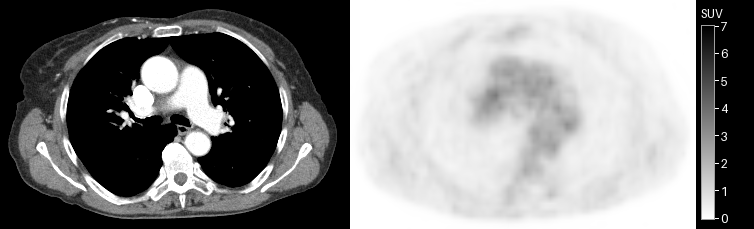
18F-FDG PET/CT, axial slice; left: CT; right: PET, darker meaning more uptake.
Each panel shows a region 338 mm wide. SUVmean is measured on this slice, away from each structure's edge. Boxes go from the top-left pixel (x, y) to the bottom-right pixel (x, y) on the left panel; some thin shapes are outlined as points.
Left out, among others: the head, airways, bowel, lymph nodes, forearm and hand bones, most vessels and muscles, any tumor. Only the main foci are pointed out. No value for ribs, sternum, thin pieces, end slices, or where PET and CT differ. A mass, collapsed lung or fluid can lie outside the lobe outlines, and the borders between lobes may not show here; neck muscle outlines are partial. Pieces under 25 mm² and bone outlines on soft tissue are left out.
Chest.
Structures:
Left lower lobe: (199, 143) to (268, 187); SUVmean about 0.6
Right lower lobe: (85, 125) to (176, 196); SUVmean about 0.5
Left upper lobe: (169, 32) to (281, 157); SUVmean about 0.5
Right upper lobe: (68, 38) to (167, 164); SUVmean about 0.6
Aorta: (142, 55) to (178, 93) and (185, 131) to (210, 156); SUVmean about 2.3
Pulmonary artery: (162, 66) to (219, 133) and (142, 108) to (153, 113); SUVmean about 2.2
Left deep back muscles: (188, 191) to (213, 207); SUVmean about 0.9
Right deep back muscles: (149, 194) to (178, 208); SUVmean about 1.0
Left scapula: (261, 143) to (311, 191)
Right scapula: (37, 142) to (84, 189)
Sternum: (154, 25) to (181, 36)
Vertebrae (parts of two levels): (171, 145) to (185, 153) and outline (169, 145) (178, 145) (172, 145) (170, 150) (181, 152) (179, 155) (186, 152) (190, 155) (191, 174) (204, 181) (210, 193) (189, 187) (184, 191) (168, 190) (158, 199) (152, 199) (155, 189) (168, 179) (166, 152) (163, 156) (163, 151) and (180, 195) to (184, 205)
Right ribs: (85, 34) to (121, 64) and (60, 88) to (68, 120) and (65, 138) to (76, 165) and outline (162, 168) (164, 180) (149, 196) (141, 201) (125, 204) (108, 201) (89, 185) (85, 177) (87, 175) (119, 198) (135, 200) (156, 182)
Left ribs: (217, 27) to (267, 64) and (280, 89) to (287, 113) and (277, 129) to (285, 151) and (194, 164) to (220, 190) and (240, 166) to (271, 191)